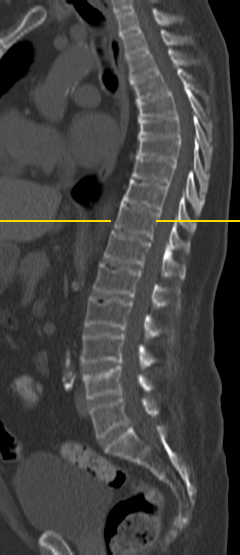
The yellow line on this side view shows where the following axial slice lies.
Level: T11.
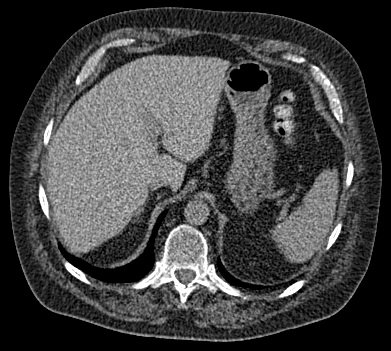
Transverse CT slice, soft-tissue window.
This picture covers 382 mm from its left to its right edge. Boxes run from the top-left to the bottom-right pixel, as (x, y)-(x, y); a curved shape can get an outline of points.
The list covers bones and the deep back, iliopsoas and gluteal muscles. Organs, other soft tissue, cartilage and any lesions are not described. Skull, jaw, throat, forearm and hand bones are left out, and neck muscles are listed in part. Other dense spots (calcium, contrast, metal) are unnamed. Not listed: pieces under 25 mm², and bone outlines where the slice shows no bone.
| Structure | Location |
|---|---|
| part of T10 | (177, 286)-(191, 303) |
| T11 | (152, 224)-(216, 293) |
| left rib 8 | (347, 161)-(353, 183) |
| left rib 9 | (327, 223)-(340, 248) |
| left rib 10 | (281, 280)-(303, 296) |
| left rib 11 | outline (210, 265) (220, 280) (239, 291) (242, 296) (227, 293) (216, 286) (207, 274) |
| right rib 8 | (44, 118)-(52, 142) |
| right rib 9 | (40, 184)-(48, 216) |
| right rib 10 | (64, 261)-(88, 282) |
| right rib 11 | (132, 263)-(161, 288) |
| left paraspinal muscles | (190, 292)-(246, 323) |
| right paraspinal muscles | (110, 289)-(174, 317) |